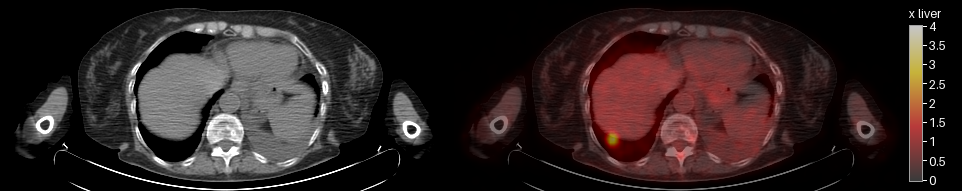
PET/CT with FDG, axial view; CT on the left, PET fused with CT on the right.
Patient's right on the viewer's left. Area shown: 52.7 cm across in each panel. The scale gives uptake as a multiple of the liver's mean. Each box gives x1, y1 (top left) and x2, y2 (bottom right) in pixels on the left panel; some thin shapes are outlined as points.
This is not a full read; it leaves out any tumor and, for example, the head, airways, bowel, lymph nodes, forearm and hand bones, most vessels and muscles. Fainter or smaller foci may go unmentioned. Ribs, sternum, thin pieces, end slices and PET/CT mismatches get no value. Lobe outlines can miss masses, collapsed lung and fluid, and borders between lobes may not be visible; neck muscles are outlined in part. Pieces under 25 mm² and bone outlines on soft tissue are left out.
Lower chest and upper abdomen.
[{"structure": "liver", "location": "x1=140 y1=55 x2=223 y2=136"}, {"structure": "left lower lobe", "location": "x1=302 y1=75 x2=319 y2=95"}, {"structure": "right lower lobe", "location": "outline 220,90 223,92 210,105 200,140 189,156 178,161 163,160 145,142 139,125 152,134 153,144 159,147 165,140 188,139 201,125 203,108 and x1=134 y1=73 x2=143 y2=93 and x1=174 y1=49 x2=188 y2=51 and x1=156 y1=52 x2=171 y2=63"}, {"structure": "right middle lobe", "location": "outline 181,32 210,37 196,51 177,48 163,54 155,65 137,75 140,66 158,45"}, {"structure": "spleen", "location": "x1=268 y1=95 x2=311 y2=139"}, {"structure": "stomach", "location": "x1=257 y1=91 x2=279 y2=108"}, {"structure": "myocardium", "location": "x1=261 y1=46 x2=298 y2=81"}, {"structure": "left ventricle", "location": "x1=275 y1=51 x2=293 y2=69"}, {"structure": "right ventricle", "location": "x1=223 y1=42 x2=277 y2=75", "uptake": "mean uptake 0.6 times the liver's"}, {"structure": "aorta", "location": "x1=218 y1=93 x2=241 y2=111", "uptake": "mean uptake 0.7 times the liver's"}, {"structure": "inferior vena cava", "location": "x1=204 y1=73 x2=224 y2=93"}, {"structure": "left deep back muscles", "location": "x1=231 y1=155 x2=268 y2=172", "uptake": "mean uptake 0.4 times the liver's"}, {"structure": "right deep back muscles", "location": "x1=189 y1=157 x2=223 y2=172", "uptake": "mean uptake 0.5 times the liver's"}, {"structure": "left humerus", "location": "x1=403 y1=121 x2=419 y2=137", "uptake": "mean uptake 0.2 times the liver's"}, {"structure": "right humerus", "location": "x1=36 y1=115 x2=53 y2=133", "uptake": "mean uptake 0.2 times the liver's"}, {"structure": "vertebra", "location": "x1=207 y1=114 x2=243 y2=143 and x1=212 y1=148 x2=237 y2=168"}, {"structure": "right ribs", "location": "x1=148 y1=40 x2=160 y2=52 and x1=131 y1=64 x2=139 y2=75 and x1=129 y1=81 x2=133 y2=92 and x1=131 y1=101 x2=134 y2=113 and x1=136 y1=128 x2=144 y2=144 and x1=154 y1=157 x2=166 y2=165 and x1=183 y1=158 x2=194 y2=165"}, {"structure": "left ribs", "location": "x1=295 y1=40 x2=310 y2=56 and x1=317 y1=64 x2=325 y2=75 and x1=322 y1=82 x2=327 y2=94 and x1=321 y1=104 x2=324 y2=115 and x1=309 y1=130 x2=318 y2=144 and x1=254 y1=153 x2=265 y2=162 and x1=278 y1=159 x2=295 y2=166"}]
A focus of increased uptake lies in the chest, right of the midline, next to the right lower lobe and the liver, at x1=153 y1=133 x2=163 y2=144; peak uptake 3.3 times the liver's mean.